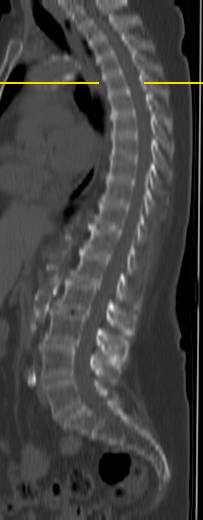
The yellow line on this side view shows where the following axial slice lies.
Level: T5.
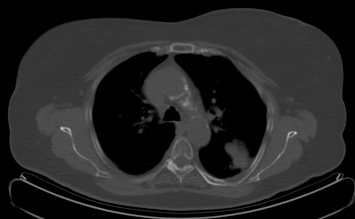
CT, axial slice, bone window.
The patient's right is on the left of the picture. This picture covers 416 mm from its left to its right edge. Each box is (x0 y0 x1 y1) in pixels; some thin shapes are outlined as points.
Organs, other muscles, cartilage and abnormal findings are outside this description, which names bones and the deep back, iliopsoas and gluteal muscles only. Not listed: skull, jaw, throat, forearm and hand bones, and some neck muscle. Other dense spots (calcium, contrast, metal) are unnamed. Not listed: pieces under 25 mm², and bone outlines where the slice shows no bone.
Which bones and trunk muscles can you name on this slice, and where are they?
T5 vertebra: (166 137 193 180). Left 3rd rib: (253 83 261 94). Left 4th rib: (268 104 273 112). Left 5th rib at (267 117 272 133). The left 6th rib is at outline 263,145 263,152 253,170 235,185 212,184 196,167 215,179 232,183 244,175. Right 3rd rib at (93 78 99 90). Right 4th rib: (86 107 90 123). Right 5th rib: (93 136 105 163). The sternum is at (169 43 194 52). Left scapula: outline 290,131 295,131 295,134 288,139 286,146 279,157 259,174 258,180 249,182 250,178 269,165 277,157 283,149 286,136. The right scapula is at outline 62,126 68,127 71,130 76,150 93,162 99,170 107,172 110,178 95,175 97,169 75,151 70,136 61,129. Left deep back muscles at (185 173 203 186). Right deep back muscles: (152 172 176 186).